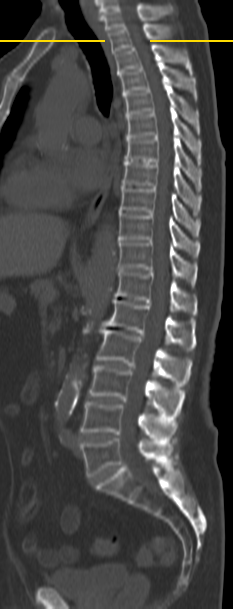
Sagittal CT along the spine; the yellow line, broken over the vertebra, marks the level of the next picture.
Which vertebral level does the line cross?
The line crosses the T2 vertebral body.
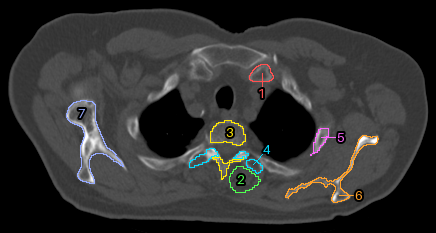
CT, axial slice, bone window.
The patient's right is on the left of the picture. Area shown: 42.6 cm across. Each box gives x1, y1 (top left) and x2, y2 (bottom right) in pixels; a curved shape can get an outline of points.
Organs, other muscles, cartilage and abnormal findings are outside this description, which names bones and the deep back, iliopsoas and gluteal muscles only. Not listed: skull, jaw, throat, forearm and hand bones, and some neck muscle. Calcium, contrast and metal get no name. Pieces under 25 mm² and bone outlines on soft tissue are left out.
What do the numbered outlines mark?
1: left clavicle
2: left deep back muscles
3: T2 vertebra
4: T3 vertebra
5: left 2nd rib
6: left scapula
7: right scapula
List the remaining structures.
Left 1st rib: outline 284,76 291,77 298,93 308,99 311,105 309,110 283,87
Left 3rd rib: outline 254,154 286,168 297,169 298,172 292,175 270,172
Right 1st rib: x1=147 y1=74 x2=177 y2=101
Right 2nd rib: x1=127 y1=117 x2=138 y2=138
Right 3rd rib: outline 206,137 206,145 200,152 187,161 176,162 165,170 150,167 139,158 177,159 203,143
Sternum: x1=194 y1=44 x2=268 y2=69
Right clavicle: x1=186 y1=58 x2=212 y2=79
Right humerus: x1=73 y1=85 x2=91 y2=101
Right deep back muscles: x1=184 y1=163 x2=218 y2=190